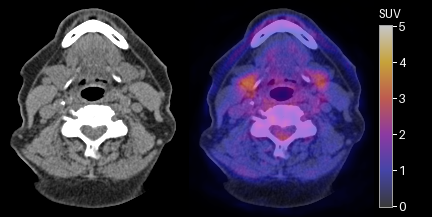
FDG PET/CT, transverse slice; left: CT; right: fused PET/CT.
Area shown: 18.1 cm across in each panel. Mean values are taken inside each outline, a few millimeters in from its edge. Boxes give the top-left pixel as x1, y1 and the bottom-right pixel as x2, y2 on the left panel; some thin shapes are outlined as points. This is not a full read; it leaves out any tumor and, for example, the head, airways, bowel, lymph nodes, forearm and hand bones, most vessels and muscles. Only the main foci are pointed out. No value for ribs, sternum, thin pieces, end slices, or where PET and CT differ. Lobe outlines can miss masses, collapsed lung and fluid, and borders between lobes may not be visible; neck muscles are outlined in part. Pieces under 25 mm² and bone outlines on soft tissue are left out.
Level of the middle cervical spine.
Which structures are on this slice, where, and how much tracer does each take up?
Cervical vertebrae (parts of two levels) x1=85 y1=105 x2=107 y2=115 and outline 108,107 113,112 110,120 121,121 127,131 106,137 96,149 98,157 86,155 88,145 81,137 63,134 66,121 63,116 78,119 72,110 78,112 82,109 87,110 91,118 96,118: mean SUV 1.9.
A focus of increased uptake lies at the level of the middle of the neck, right of the midline, in front of the spine, at x1=53 y1=79 x2=63 y2=86; SUV up to 3.2 here.